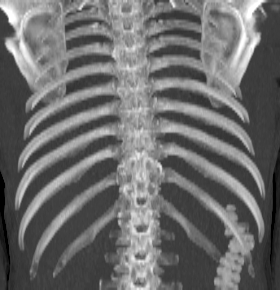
Thick-slab coronal CT projection of the posterior ribs.
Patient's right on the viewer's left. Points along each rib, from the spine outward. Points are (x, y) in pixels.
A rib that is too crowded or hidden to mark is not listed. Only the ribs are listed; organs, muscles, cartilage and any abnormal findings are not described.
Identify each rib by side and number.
Right 2nd rib: (96, 4)
Right 3rd rib: (96, 13)
Right 4th rib: (98, 28) (78, 32)
Right 5th rib: (100, 48) (79, 51)
Right 6th rib: (101, 68) (81, 71)
Right 7th rib: (104, 88) (84, 94) (64, 103)
Right 8th rib: (106, 109) (86, 116) (66, 125)
Right 9th rib: (108, 128) (87, 138) (67, 149)
Right 10th rib: (109, 150) (89, 162) (68, 175)
Right 11th rib: (110, 180) (89, 193) (68, 209)
Right 12th rib: (110, 214) (89, 234) (68, 252)
Left 2nd rib: (195, 4)
Left 3rd rib: (154, 10) (174, 8) (196, 13)
Left 4th rib: (156, 27) (177, 24) (197, 27)
Left 5th rib: (157, 43) (178, 39) (198, 45)
Left 6th rib: (159, 62) (180, 60) (201, 67)
Left 7th rib: (161, 83) (182, 83) (204, 89)
Left 8th rib: (164, 104) (185, 107) (206, 116)
Left 9th rib: (166, 125) (187, 131) (208, 141)
Left 10th rib: (167, 148) (189, 157) (210, 171)
Left 11th rib: (168, 174) (189, 186) (210, 203)
Left 12th rib: (168, 209) (189, 229) (210, 248)